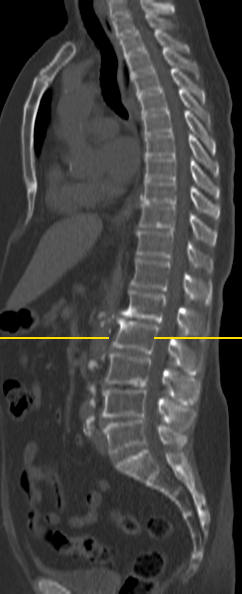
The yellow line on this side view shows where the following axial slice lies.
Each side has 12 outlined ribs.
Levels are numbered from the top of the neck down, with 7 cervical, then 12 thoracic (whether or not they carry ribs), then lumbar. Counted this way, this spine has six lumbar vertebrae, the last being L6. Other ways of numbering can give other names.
Level: L3.
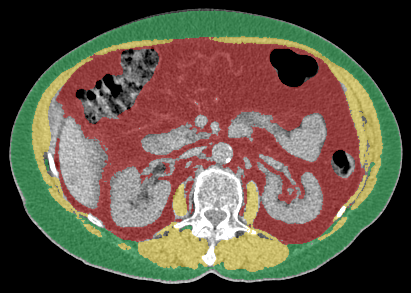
Axial CT, soft-tissue window, with three tissues tinted.
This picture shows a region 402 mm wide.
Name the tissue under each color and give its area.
Yellow: skeletal muscle, 106 cm²
Red: visceral fat, 281 cm²
Green: subcutaneous fat, 181 cm²